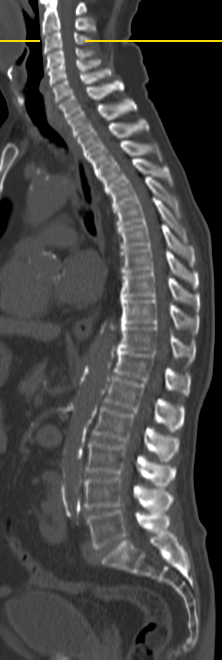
Sagittal CT along the spine; the yellow line, broken over the vertebra, marks the level of the next picture.
The line crosses the C3 vertebral body.
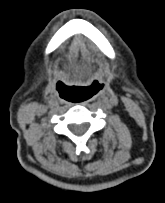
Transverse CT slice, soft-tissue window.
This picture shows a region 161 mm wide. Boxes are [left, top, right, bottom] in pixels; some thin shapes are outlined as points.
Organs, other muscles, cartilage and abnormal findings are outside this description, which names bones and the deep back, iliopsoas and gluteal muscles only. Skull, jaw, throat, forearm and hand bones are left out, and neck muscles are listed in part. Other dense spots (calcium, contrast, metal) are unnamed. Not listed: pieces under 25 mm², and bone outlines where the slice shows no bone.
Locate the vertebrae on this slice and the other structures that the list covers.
Anatomy:
C3 vertebra: [51, 105, 104, 153]